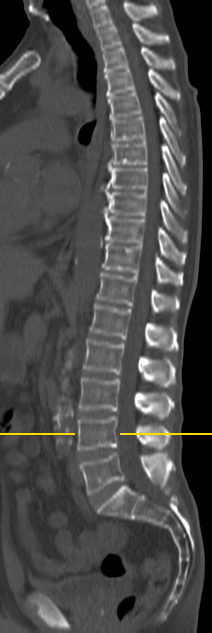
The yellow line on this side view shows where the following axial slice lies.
The line runs through the body of L4.
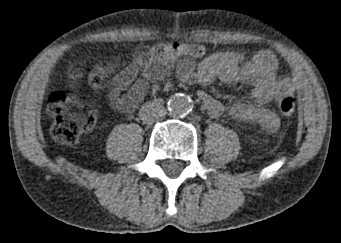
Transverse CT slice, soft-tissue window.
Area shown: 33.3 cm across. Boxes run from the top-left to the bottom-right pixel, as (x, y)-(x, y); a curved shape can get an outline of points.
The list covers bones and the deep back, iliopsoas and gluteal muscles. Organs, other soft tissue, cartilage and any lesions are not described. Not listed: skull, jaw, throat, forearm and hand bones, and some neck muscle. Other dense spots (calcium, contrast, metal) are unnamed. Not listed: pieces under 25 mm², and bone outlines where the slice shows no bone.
The L4 vertebra is at outline (167, 120) (179, 120) (194, 128) (197, 161) (203, 168) (211, 169) (204, 171) (203, 176) (199, 173) (187, 176) (177, 186) (174, 213) (167, 211) (169, 189) (163, 180) (133, 167) (146, 159) (153, 128). The left ilium is at (258, 158)-(285, 179). Left deep back muscles at (180, 178)-(242, 222). Right deep back muscles at (100, 177)-(165, 222). The left psoas is at (206, 125)-(237, 164). Right psoas: (107, 123)-(143, 161).